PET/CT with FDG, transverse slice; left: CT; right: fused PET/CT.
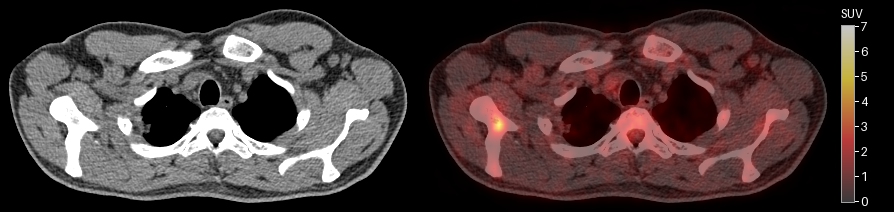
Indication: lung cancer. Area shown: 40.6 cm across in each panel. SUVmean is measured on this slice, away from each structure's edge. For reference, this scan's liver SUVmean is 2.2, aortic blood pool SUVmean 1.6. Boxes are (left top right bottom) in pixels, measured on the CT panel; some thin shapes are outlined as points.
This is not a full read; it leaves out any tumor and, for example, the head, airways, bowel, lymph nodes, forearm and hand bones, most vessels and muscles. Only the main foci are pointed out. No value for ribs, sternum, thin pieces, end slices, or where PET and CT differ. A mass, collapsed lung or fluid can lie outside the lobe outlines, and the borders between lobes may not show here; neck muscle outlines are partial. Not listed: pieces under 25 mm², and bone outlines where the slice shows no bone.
Lower neck and top of the chest.
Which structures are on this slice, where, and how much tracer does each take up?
| Structure | Location | Uptake |
|---|---|---|
| left upper lobe | (233 77 296 141) | SUVmean 0.6, well below the liver |
| right upper lobe | (143 88 199 145) | SUVmean 0.6, well below the liver |
| left deep back muscles | (221 151 251 178) | SUVmean 0.9 |
| right deep back muscles | (176 151 211 176) | SUVmean 0.8 |
| left clavicle | (224 36 262 61) | SUVmean 1.5 |
| right clavicle | (139 50 191 72) | SUVmean 1.0 |
| left scapula | outline 350,109 366,109 368,113 364,119 354,120 349,125 345,137 332,152 331,163 338,172 334,179 323,180 323,163 316,157 297,160 283,173 280,171 285,160 330,145 342,131 | SUVmean 1.3 |
| right scapula | (50 96 98 176) | SUVmean 2.0 |
| vertebrae (parts of two levels) | (196 108 234 130) and (183 131 209 155) and (220 131 251 158) | SUVmean 2.0 |
| right ribs | (135 90 155 106) and (118 119 131 133) and outline 193,125 197,129 196,134 179,152 147,156 133,149 133,145 168,147 189,133 | - |
| left ribs | (267 73 292 93) and (297 111 308 129) and outline 235,125 251,139 282,150 279,153 253,152 235,135 233,130 | - |